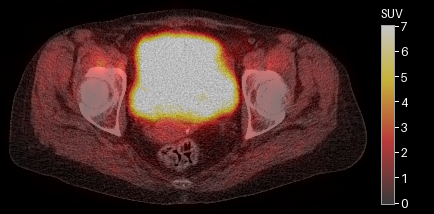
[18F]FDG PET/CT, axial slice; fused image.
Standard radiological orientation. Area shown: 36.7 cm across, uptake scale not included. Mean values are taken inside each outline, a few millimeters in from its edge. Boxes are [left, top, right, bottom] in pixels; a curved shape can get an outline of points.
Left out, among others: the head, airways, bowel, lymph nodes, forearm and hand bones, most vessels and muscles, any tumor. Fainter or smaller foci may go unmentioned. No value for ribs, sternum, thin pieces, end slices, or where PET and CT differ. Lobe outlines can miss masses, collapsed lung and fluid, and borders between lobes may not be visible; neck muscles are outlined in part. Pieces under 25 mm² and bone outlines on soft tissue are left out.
Pelvic level.
[{"structure": "urinary bladder", "location": "[129, 32, 237, 115]", "uptake": "peak above SUV 7, the top of the scale"}, {"structure": "left external iliac or femoral artery", "location": "[254, 48, 264, 58]"}, {"structure": "right external iliac or femoral artery", "location": "[108, 48, 118, 56]"}, {"structure": "left external iliac or femoral vein", "location": "[243, 53, 255, 66]"}, {"structure": "right external iliac or femoral vein", "location": "[117, 54, 127, 64]"}, {"structure": "left gluteus maximus", "location": "outline 327,121 332,124 329,135 312,149 263,167 232,186 221,189 206,186 214,174 254,148 291,131", "uptake": "SUVmean 0.9"}, {"structure": "right gluteus maximus", "location": "outline 37,116 44,117 56,127 92,136 147,171 155,179 155,186 148,189 120,180 51,149 37,136", "uptake": "SUVmean 0.9"}, {"structure": "left gluteus medius", "location": "[300, 68, 333, 124]", "uptake": "SUVmean 1.0"}, {"structure": "right gluteus medius", "location": "[34, 53, 67, 121]", "uptake": "SUVmean 1.2"}, {"structure": "left gluteus minimus", "location": "[290, 62, 313, 118]", "uptake": "SUVmean 1.2"}, {"structure": "right gluteus minimus", "location": "outline 65,60 68,62 68,90 76,102 79,115 69,109 57,89 60,70"}, {"structure": "left iliopsoas", "location": "[254, 44, 290, 69]", "uptake": "SUVmean 1.8"}, {"structure": "right iliopsoas", "location": "[82, 39, 116, 66]", "uptake": "SUVmean 2.0"}, {"structure": "left ilium and acetabulum", "location": "[242, 68, 286, 138]", "uptake": "SUVmean 1.1"}, {"structure": "right ilium and acetabulum", "location": "[80, 67, 125, 135]", "uptake": "SUVmean 1.2"}, {"structure": "coccyx or lowest sacrum", "location": "[173, 179, 190, 187]"}, {"structure": "left femur", "location": "[257, 81, 290, 111]", "uptake": "SUVmean 0.7"}, {"structure": "right femur", "location": "[77, 80, 105, 105]"}]